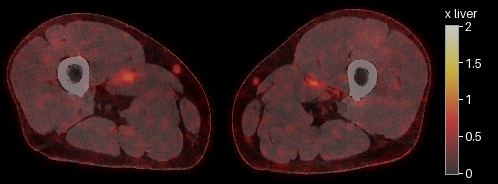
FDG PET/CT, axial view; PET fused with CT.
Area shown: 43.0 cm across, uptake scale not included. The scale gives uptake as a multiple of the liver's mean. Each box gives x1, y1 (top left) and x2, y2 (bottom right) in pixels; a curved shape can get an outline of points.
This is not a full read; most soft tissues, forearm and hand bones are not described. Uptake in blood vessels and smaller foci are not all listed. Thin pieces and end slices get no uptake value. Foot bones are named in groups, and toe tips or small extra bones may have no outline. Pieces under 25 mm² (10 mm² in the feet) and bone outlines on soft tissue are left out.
The slice passes through the thighs.
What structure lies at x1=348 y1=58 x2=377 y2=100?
Left femur, mean uptake 0.1 times the liver's.
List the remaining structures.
Right femur: x1=57 y1=55 x2=89 y2=95; mean uptake 0.1 times the liver's